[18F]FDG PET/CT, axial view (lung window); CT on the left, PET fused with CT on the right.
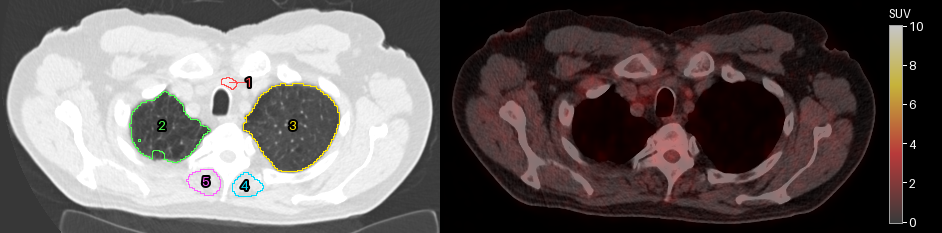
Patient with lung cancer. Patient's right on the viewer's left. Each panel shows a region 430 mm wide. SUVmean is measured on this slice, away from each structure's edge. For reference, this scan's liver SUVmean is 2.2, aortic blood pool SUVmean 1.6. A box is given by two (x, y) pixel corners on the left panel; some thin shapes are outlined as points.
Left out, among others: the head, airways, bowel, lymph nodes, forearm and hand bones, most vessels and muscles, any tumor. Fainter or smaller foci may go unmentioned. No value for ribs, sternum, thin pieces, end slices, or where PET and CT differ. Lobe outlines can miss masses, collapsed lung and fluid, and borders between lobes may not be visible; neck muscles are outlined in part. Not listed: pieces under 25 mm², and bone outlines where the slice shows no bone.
The slice passes through the chest.
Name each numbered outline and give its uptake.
1: left lobe of the thyroid
2: upper lobe of the right lung, mean SUV 0.4, well below the liver
3: upper lobe of the left lung, mean SUV 0.4, well below the liver
4: left paraspinal muscles, mean SUV 0.9
5: right paraspinal muscles, mean SUV 0.8
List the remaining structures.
Right lobe of the thyroid: (209, 79)-(220, 88)
Left clavicle: (240, 52)-(271, 76); mean SUV 0.9
Right clavicle: (168, 54)-(211, 77); mean SUV 1.0
Left scapula: outline (382, 125) (387, 129) (385, 135) (373, 142) (367, 164) (344, 185) (343, 200) (336, 203) (313, 198) (293, 201) (297, 194) (315, 196) (343, 182) (366, 160) (370, 151) (370, 128); mean SUV 0.8
Right scapula: outline (65, 101) (79, 111) (81, 136) (86, 148) (95, 157) (104, 154) (134, 170) (145, 184) (146, 193) (130, 178) (108, 174) (99, 167) (93, 171) (94, 188) (78, 179) (84, 167) (83, 157) (72, 129) (55, 113); mean SUV 0.9
Vertebrae (parts of two levels): (209, 123)-(240, 139) and outline (237, 135) (242, 139) (243, 156) (248, 165) (230, 180) (221, 199) (224, 179) (220, 172) (213, 165) (204, 165) (197, 170) (194, 165) (211, 155) (214, 143) (228, 142); mean SUV 1.3
Right ribs: (143, 85)-(163, 98) and (115, 102)-(128, 126) and (119, 139)-(139, 162) and (190, 140)-(209, 165)
Left ribs: (278, 66)-(299, 82) and (320, 79)-(338, 97) and (339, 114)-(348, 134) and (245, 139)-(254, 153) and outline (334, 152) (336, 154) (323, 170) (302, 181) (270, 181) (263, 173) (263, 169) (292, 173) (292, 178) (298, 180) (308, 174) (307, 170)